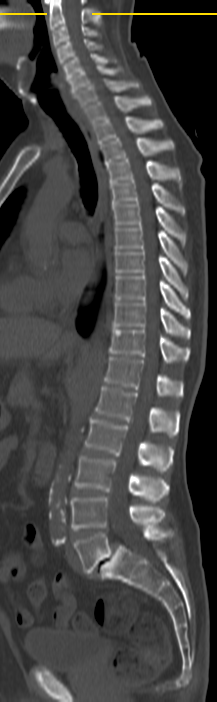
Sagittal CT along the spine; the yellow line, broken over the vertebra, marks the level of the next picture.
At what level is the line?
The line runs through the body of C2.
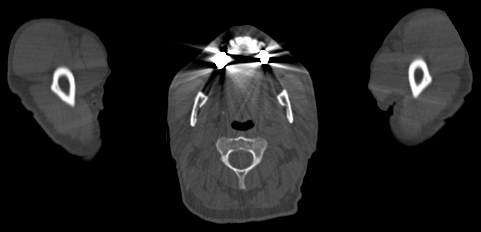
CT, axial slice, bone window.
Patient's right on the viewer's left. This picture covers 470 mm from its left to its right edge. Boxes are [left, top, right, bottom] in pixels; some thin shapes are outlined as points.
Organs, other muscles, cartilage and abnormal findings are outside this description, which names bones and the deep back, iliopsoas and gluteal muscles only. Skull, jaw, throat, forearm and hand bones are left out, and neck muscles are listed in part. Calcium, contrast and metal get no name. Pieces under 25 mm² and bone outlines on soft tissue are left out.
[{"structure": "C2 vertebra", "location": "[216, 137, 266, 188]"}, {"structure": "left humerus", "location": "[408, 55, 431, 99]"}, {"structure": "right humerus", "location": "[51, 65, 75, 107]"}]